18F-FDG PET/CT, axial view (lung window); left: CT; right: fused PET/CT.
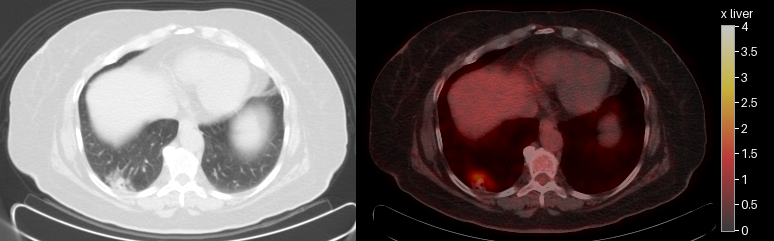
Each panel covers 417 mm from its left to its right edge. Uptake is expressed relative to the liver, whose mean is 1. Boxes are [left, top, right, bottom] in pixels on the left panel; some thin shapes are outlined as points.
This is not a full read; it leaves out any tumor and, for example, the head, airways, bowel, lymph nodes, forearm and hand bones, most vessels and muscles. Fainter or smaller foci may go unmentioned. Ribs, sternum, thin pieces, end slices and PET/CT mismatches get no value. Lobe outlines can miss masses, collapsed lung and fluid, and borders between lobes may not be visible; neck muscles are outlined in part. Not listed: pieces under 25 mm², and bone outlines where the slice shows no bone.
Lower chest and upper abdomen.
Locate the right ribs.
At [103, 53, 115, 64] and [74, 81, 83, 102] and [76, 129, 82, 151] and [89, 174, 116, 197] and [139, 188, 154, 196].
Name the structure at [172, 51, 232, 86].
Right ventricle, mean uptake 0.5 times the liver's.
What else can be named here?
Right lower lobe: outline 88,81 84,100 91,126 99,138 113,146 124,143 147,123 164,118 178,122 174,138 161,149 161,170 147,187 136,190 134,180 117,166 116,169 110,168 107,171 105,181 108,185 90,166 84,151 78,102; mean uptake 0.3 times the liver's
Right deep back muscles: [141, 192, 177, 208]; mean uptake 0.4 times the liver's
Left ribs: [258, 63, 264, 67] and [281, 87, 288, 106] and [284, 126, 288, 145] and [249, 165, 280, 196] and [211, 191, 229, 198]
Vertebrae (parts of two levels): [168, 151, 195, 177] and [157, 180, 205, 197] and [179, 195, 183, 203]
Right middle lobe: outline 134,51 143,51 123,64 103,71 95,78 88,80 104,66 110,65 125,54
Sternum: [178, 29, 192, 33]
Inferior vena cava: [152, 98, 176, 116]; mean uptake 0.7 times the liver's
Myocardium: [197, 61, 250, 115]
Left ventricle: [225, 68, 243, 91]
Left lower lobe: [198, 90, 284, 192]; mean uptake 0.3 times the liver's
Aorta: [180, 127, 202, 151]; mean uptake 0.7 times the liver's
Spleen: [239, 134, 257, 144]
Liver: [87, 70, 168, 137] and [244, 121, 249, 125]; mean uptake on this slice 0.9 times the whole liver's mean
Left deep back muscles: [185, 193, 219, 209]; mean uptake 0.3 times the liver's
Left upper lobe: [266, 80, 275, 91]
Focal uptake in the right lung field, in or next to the right lower lobe, at [111, 172, 126, 180]: peak uptake 2.1 times the liver's mean.